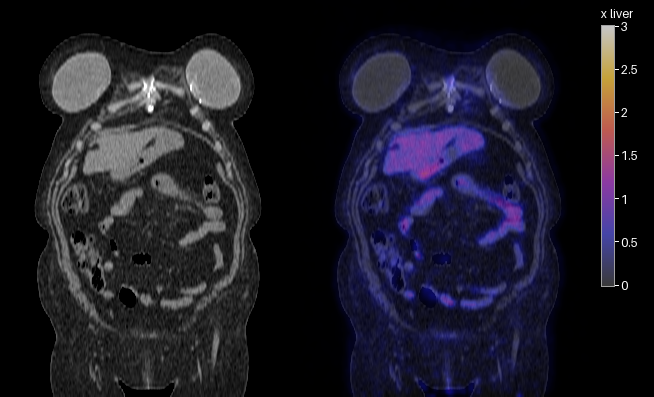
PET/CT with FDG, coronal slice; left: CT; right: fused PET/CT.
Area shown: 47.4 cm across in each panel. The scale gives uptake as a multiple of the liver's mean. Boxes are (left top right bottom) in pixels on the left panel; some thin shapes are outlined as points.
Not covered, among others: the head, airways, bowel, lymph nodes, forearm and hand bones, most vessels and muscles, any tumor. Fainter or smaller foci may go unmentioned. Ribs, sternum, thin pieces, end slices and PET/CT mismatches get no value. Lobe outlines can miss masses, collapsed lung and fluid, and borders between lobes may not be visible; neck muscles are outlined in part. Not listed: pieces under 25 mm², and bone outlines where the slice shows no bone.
The plane lies in the front part of the trunk.
The liver is at (82 125 165 174) and (89 141 94 146), here 0.9 times the whole liver's mean. Stomach with its contents outline 166,128 169,128 170,131 179,131 184,141 182,146 179,146 178,149 170,149 169,152 163,152 162,155 158,155 154,159 151,165 146,165 145,168 136,171 135,174 129,174 128,177 122,177 121,180 113,180 110,174 111,169 121,169 122,166 130,163 133,156 137,156 140,150 152,147 155,143 156,134 159,134 160,131 165,131: about 0.9 x liver. The sternum is at (143 78 155 99).